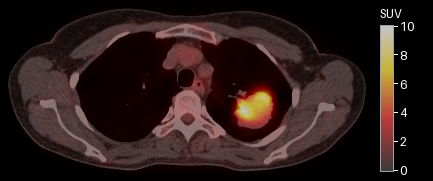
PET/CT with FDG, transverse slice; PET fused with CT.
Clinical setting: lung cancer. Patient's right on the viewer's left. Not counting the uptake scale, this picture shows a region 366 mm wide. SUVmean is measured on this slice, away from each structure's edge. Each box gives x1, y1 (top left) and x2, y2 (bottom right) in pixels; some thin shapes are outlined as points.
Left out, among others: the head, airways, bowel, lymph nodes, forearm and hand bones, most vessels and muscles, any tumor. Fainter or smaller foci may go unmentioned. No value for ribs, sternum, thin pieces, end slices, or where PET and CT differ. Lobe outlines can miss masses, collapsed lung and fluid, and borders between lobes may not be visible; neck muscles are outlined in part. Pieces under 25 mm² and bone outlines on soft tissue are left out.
The slice passes through the chest.
Left lower lobe at x1=229 y1=129 x2=273 y2=140. Left upper lobe x1=203 y1=40 x2=290 y2=131: SUVmean 0.6. Right upper lobe x1=77 y1=33 x2=179 y2=140: SUVmean 0.4. Left deep back muscles, x1=192 y1=132 x2=219 y2=154, SUVmean 1.0. The right deep back muscles are at x1=154 y1=132 x2=184 y2=153, SUVmean 0.7. The left scapula is at outline 320,103 332,104 334,107 322,111 312,127 287,147 285,156 265,162 273,151 299,136 310,126. Right scapula: outline 49,99 55,102 64,126 96,148 104,160 87,154 85,145 62,127 55,111 40,103 42,100. Sternum: x1=158 y1=24 x2=215 y2=41. The vertebra is at x1=157 y1=92 x2=217 y2=139, SUVmean 1.1. Right ribs at x1=108 y1=33 x2=127 y2=46 and x1=71 y1=73 x2=77 y2=88 and x1=77 y1=106 x2=93 y2=131 and x1=162 y1=108 x2=172 y2=122 and x1=153 y1=125 x2=162 y2=133. The left ribs are at x1=257 y1=44 x2=276 y2=63 and x1=292 y1=90 x2=297 y2=106 and x1=202 y1=107 x2=225 y2=135 and x1=246 y1=126 x2=284 y2=146.
A focus of increased uptake lies in the left lung field, in or next to the left upper lobe, at x1=235 y1=88 x2=273 y2=123; peak above SUV 10, the top of the scale.